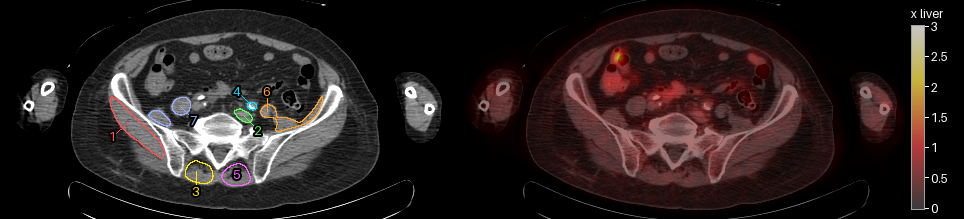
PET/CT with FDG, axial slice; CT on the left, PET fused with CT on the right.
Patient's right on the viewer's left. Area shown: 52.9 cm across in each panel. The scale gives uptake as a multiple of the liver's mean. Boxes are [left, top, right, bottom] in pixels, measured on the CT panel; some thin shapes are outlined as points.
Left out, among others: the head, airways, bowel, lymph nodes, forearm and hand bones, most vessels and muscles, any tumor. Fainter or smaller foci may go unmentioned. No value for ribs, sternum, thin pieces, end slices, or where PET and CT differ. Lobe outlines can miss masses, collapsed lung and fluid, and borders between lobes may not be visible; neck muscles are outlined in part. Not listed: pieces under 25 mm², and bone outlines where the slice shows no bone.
Pelvic level.
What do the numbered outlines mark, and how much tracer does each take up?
1: right gluteus medius, mean uptake 0.3 times the liver's
2: left iliac vein
3: right deep back muscles, mean uptake 0.4 times the liver's
4: left iliac artery
5: left deep back muscles, mean uptake 0.3 times the liver's
6: left iliopsoas, mean uptake 0.3 times the liver's
7: right psoas and iliacus, mean uptake 0.3 times the liver's
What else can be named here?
Right iliac artery: [195, 94, 203, 99]
Right iliac vein: [192, 101, 201, 110]
Left gluteus maximus: [271, 155, 313, 177]; mean uptake 0.3 times the liver's
Right gluteus maximus: [132, 145, 164, 171]; mean uptake 0.3 times the liver's
Left gluteus medius: outline 340,107 344,110 344,120 340,130 330,141 286,161 276,162 281,150 292,139 322,124; mean uptake 0.3 times the liver's
Left ilium: outline 330,85 341,91 336,108 321,121 286,140 272,159 264,179 256,182 253,162 257,152 270,137 309,123 320,111; mean uptake 0.4 times the liver's
Right ilium: outline 121,73 126,77 132,101 142,114 172,131 174,140 183,151 183,168 179,176 170,171 166,151 158,134 114,95 111,81 115,75; mean uptake 0.4 times the liver's
Sacrum: [173, 123, 267, 169]; mean uptake 0.4 times the liver's
Vertebra: [199, 114, 240, 128]